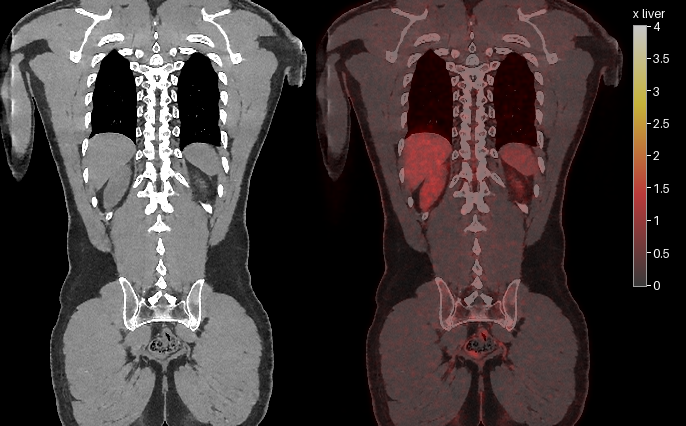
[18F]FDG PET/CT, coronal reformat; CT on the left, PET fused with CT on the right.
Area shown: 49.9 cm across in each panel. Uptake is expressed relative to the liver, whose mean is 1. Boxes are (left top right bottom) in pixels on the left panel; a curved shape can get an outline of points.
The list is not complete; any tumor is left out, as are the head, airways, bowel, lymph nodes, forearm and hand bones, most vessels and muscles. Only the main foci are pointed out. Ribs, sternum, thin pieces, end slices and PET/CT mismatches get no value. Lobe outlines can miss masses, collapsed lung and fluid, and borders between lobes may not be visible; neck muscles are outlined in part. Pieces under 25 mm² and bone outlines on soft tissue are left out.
The plane lies in the back part of the trunk.
Structures:
- Left kidney: (196 177 206 186)
- Right kidney: (103 165 131 209)
- Liver: (87 131 134 189); here 1.0 times the whole liver's mean
- Left lower lobe: (177 50 221 146); mean uptake 0.3 times the liver's
- Right lower lobe: (90 49 137 140); mean uptake 0.3 times the liver's
- Spleen: (184 142 221 174); mean uptake 0.7 times the liver's
- Left deep back muscles: (164 190 203 294) and (158 15 177 60); mean uptake 0.3 times the liver's
- Right deep back muscles: (119 210 156 294) and (133 12 153 61); mean uptake 0.3 times the liver's
- Left gluteus maximus: (176 294 255 424); mean uptake 0.2 times the liver's
- Right gluteus maximus: (65 297 152 425); mean uptake 0.2 times the liver's
- Left gluteus medius: (204 286 213 298)
- Right gluteus medius: (103 280 121 313); mean uptake 0.3 times the liver's
- Left ilium: (187 277 204 329); mean uptake 0.4 times the liver's
- Right ilium: (118 276 137 329); mean uptake 0.4 times the liver's
- Sacrum: (135 291 190 325); mean uptake 0.4 times the liver's
- Left scapula: outline 203,7 208,14 228,7 228,11 216,15 214,19 228,35 229,48 234,52 239,52 240,59 237,63 234,63 231,59 227,41 220,27 214,21 204,18
- Right scapula: outline 76,7 82,7 96,14 104,14 109,9 109,14 107,18 98,19 90,27 81,45 79,58 75,61 70,58 69,50 79,48 84,32 91,23 91,17 80,13 76,10
- Vertebrae (parts of 15 levels): (154 30 157 36) and (152 41 159 50) and (168 46 176 55) and (135 49 143 56) and (147 52 163 63) and (138 64 172 78) and (159 76 169 88) and (142 77 154 91) and (161 90 169 104) and (143 91 153 105) and (144 105 153 120) and (160 107 169 123) and (143 122 153 139) and (160 124 169 139) and (143 140 153 156) and (160 140 170 156) and (161 160 172 179) and (143 162 154 176) and outline 166,180 175,191 179,191 179,194 168,194 165,197 167,209 161,208 161,202 157,200 154,202 153,210 151,210 149,196 138,195 138,191 143,190 149,181 154,191 162,191 and (168 202 172 211) and (145 204 150 213) and (149 214 169 230) and (156 237 164 253) and (155 259 165 273) and (154 276 167 288); mean uptake 0.3 times the liver's
- Right ribs: (98 34 121 45) and (117 49 131 55) and (92 54 105 66) and (129 61 138 70) and (88 74 95 86) and (135 76 142 85) and (137 91 142 100) and (85 92 92 104) and (137 106 142 116) and (85 112 90 126) and (136 127 140 135) and (82 139 87 155) and (136 151 142 159) and (83 167 87 181) and (133 175 142 186) and (92 197 96 205) and (107 212 111 218)
- Left ribs: (188 35 212 45) and (180 47 198 53) and (206 54 220 64) and (174 61 184 69) and (218 72 225 83) and (171 75 176 84) and (171 90 175 100) and (220 91 226 104) and (172 107 178 118) and (219 110 225 123) and (172 127 179 135) and (220 131 226 148) and (173 149 181 156) and (222 156 227 171) and (174 172 189 186) and (218 185 221 196) and (200 201 210 211)